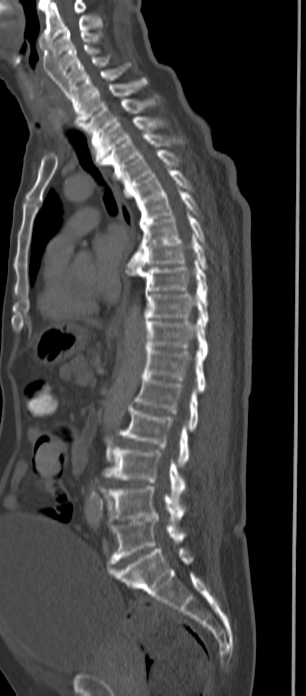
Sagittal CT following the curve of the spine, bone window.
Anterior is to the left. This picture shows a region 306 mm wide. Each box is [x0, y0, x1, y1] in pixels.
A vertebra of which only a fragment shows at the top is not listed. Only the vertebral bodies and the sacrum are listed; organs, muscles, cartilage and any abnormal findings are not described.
Vertebral bodies, top to bottom:
- C2: [40, 0, 68, 41] (only partly shown)
- C3: [44, 37, 70, 53]
- C4: [59, 51, 76, 70]
- C5: [66, 65, 85, 84]
- C6: [67, 82, 92, 101]
- C7: [76, 93, 100, 119]
- T1: [86, 111, 112, 135]
- T2: [93, 125, 124, 157]
- T3: [107, 143, 135, 167]
- T4: [121, 160, 149, 186]
- T5: [128, 178, 160, 201]
- T6: [141, 195, 169, 221]
- T7: [142, 219, 176, 242]
- T8: [135, 243, 183, 263]
- T9: [147, 269, 186, 290]
- T10: [149, 294, 190, 317]
- T11: [148, 321, 190, 345]
- T12: [146, 351, 186, 377]
- L1: [138, 378, 180, 410]
- L2: [127, 411, 169, 444]
- L3: [109, 449, 156, 479]
- L4: [106, 488, 152, 518]
- L5: [114, 519, 153, 556]
- Sacrum and coccyx: [118, 546, 232, 665]